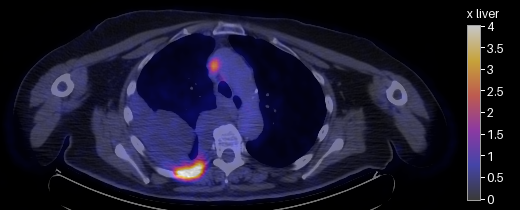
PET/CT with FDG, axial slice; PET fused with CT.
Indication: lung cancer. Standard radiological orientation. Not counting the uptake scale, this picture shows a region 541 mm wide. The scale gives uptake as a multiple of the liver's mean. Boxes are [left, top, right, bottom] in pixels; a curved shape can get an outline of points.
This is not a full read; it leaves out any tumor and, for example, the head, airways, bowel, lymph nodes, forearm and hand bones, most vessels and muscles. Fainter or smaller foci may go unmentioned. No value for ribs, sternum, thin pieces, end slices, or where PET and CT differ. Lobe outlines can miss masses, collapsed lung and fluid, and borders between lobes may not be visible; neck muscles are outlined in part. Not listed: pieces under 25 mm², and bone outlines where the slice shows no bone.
Chest.
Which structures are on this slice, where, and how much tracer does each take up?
Left lower lobe at [247, 140, 297, 166]. Left upper lobe [230, 36, 325, 157]: mean uptake 0.2 times the liver's. The right upper lobe is at [138, 34, 212, 105], mean uptake 0.3 times the liver's. Aorta, [220, 49, 262, 139], mean uptake 0.7 times the liver's. Left deep back muscles, [231, 167, 260, 182], mean uptake 0.4 times the liver's. Right deep back muscles [195, 167, 223, 184]: mean uptake 0.4 times the liver's. Left humerus [386, 80, 406, 104]: mean uptake 0.3 times the liver's. Right humerus, [52, 73, 73, 96], mean uptake 0.3 times the liver's. The left scapula is at outline 338,137 343,139 341,147 328,153 308,175 303,177. Right scapula at outline 118,143 123,145 140,170 148,178 147,182 144,181 136,168 128,160 116,153 115,147. Sternum: [214, 23, 244, 34]. Vertebrae (parts of two levels) at [218, 125, 240, 140] and [213, 132, 245, 174]. Right ribs at [170, 31, 184, 41] and [138, 53, 152, 69] and [127, 82, 134, 95] and [124, 108, 132, 123] and [132, 137, 144, 155] and [157, 168, 186, 177]. Left ribs: [273, 39, 298, 58] and [313, 72, 323, 84] and [325, 97, 331, 113] and [317, 126, 327, 141] and [293, 155, 311, 169].
A focus of increased uptake lies in the chest, right of the midline, next to the right deep back muscles, at [172, 156, 206, 181]; peak above 4 times the liver's mean, the top of the scale. There is a focus of increased uptake in the chest, right of the midline, next to the aorta and the right upper lobe (peak uptake 2.8 times the liver's mean), at [209, 58, 217, 72].